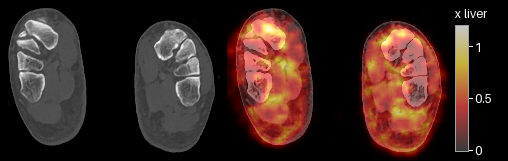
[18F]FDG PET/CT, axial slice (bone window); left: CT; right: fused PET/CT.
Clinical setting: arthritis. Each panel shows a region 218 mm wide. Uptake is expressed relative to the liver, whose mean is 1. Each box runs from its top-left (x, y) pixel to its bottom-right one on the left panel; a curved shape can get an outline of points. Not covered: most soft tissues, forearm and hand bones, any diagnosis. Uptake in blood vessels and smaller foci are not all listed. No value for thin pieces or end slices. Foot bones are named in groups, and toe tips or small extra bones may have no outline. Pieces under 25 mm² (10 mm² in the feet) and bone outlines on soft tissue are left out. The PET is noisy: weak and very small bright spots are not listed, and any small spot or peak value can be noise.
The slice passes through the ankles or feet.
Left tarsal bones, (155, 27) to (200, 106), mean uptake 0.3 times the liver's. Right tarsal bones (17, 18) to (57, 101): mean uptake 0.4 times the liver's.